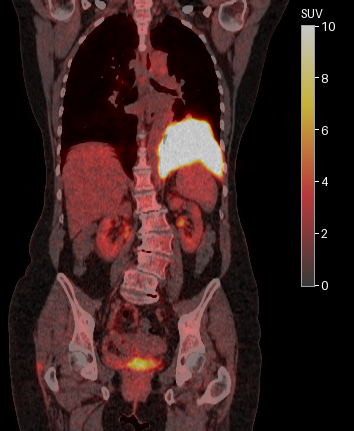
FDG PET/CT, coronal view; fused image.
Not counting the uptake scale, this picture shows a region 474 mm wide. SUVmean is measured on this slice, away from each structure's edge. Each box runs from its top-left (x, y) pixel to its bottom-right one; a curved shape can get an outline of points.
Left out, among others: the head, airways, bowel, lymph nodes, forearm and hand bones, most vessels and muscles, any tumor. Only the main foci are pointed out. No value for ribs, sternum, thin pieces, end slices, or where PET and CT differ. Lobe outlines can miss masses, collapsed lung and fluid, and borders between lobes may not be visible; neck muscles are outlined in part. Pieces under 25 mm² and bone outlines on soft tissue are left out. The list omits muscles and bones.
The plane lies in the middle of the trunk.
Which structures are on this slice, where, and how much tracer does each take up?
[{"structure": "right adrenal gland", "location": "(123, 186) to (127, 194)"}, {"structure": "urinary bladder", "location": "(129, 358) to (158, 366)", "uptake": "peak SUV 8.2 in this picture"}, {"structure": "left kidney", "location": "(179, 202) to (202, 252) and (168, 197) to (183, 209)", "uptake": "SUVmean 2.8"}, {"structure": "right kidney", "location": "(96, 202) to (130, 259)", "uptake": "SUVmean 2.8"}, {"structure": "liver", "location": "(62, 142) to (127, 237)", "uptake": "SUVmean 2.3"}, {"structure": "left lower lobe", "location": "(209, 129) to (218, 145)"}, {"structure": "right lower lobe", "location": "(60, 88) to (136, 177)", "uptake": "SUVmean 0.6"}, {"structure": "right middle lobe", "location": "(64, 92) to (90, 102)"}, {"structure": "left upper lobe", "location": "(151, 17) to (219, 134)", "uptake": "SUVmean 0.4"}, {"structure": "right upper lobe", "location": "(65, 17) to (138, 95)", "uptake": "SUVmean 0.4"}, {"structure": "spleen", "location": "(175, 165) to (216, 211)", "uptake": "SUVmean 2.6"}, {"structure": "left atrium", "location": "(135, 97) to (155, 110)"}, {"structure": "aorta", "location": "(147, 114) to (165, 186) and (151, 52) to (166, 72)", "uptake": "SUVmean 2.1"}, {"structure": "pulmonary artery", "location": "(160, 75) to (172, 85)"}]
Increased uptake in or close to the left kidney lies at (178, 219) to (184, 226) and (187, 238) to (191, 241); highest among them: peak SUV 5.9 in this picture. Increased uptake in or close to the right kidney lies at (102, 236) to (104, 239) and (124, 227) to (128, 237); highest among them: peak SUV 5.0 in this picture.
Increased uptake in the chest, left of the midline, next to the aorta and the left upper lobe covers (156, 112) to (222, 179) (peak above SUV 10, the top of the scale).